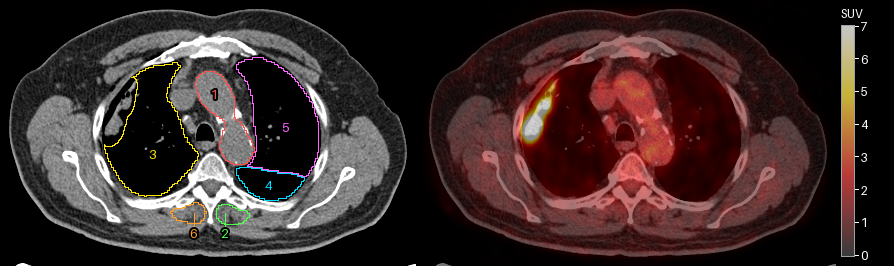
[18F]FDG PET/CT, transverse slice; CT on the left, PET fused with CT on the right.
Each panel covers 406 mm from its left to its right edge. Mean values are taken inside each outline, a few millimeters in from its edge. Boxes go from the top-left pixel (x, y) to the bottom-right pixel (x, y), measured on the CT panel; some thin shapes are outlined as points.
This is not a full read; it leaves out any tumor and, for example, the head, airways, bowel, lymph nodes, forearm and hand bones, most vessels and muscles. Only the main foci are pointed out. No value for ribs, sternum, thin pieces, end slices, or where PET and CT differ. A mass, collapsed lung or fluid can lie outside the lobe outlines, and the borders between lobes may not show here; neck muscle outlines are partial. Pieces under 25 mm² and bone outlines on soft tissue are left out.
Thoracic level.
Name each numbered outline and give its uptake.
1: aorta, SUVmean 2.6
2: left deep back muscles, SUVmean 1.2
3: right upper lobe, SUVmean 0.9
4: left lower lobe, SUVmean 0.7
5: left upper lobe, SUVmean 0.9
6: right deep back muscles, SUVmean 1.3
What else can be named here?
Left scapula: outline (345, 167) (352, 168) (354, 174) (342, 181) (336, 192) (326, 202) (306, 211) (300, 217) (296, 227) (289, 227) (288, 225) (305, 210) (320, 203) (333, 192) (340, 173)
Right scapula: outline (65, 151) (72, 151) (77, 155) (79, 176) (82, 182) (119, 221) (109, 220) (104, 206) (83, 188) (76, 174) (76, 166) (63, 157)
Sternum: (190, 37) to (228, 58)
Vertebrae (parts of two levels): (195, 153) to (229, 181) and (193, 187) to (206, 196) and (216, 187) to (231, 196) and (195, 194) to (223, 221) and (176, 197) to (192, 207) and (228, 197) to (246, 207); SUVmean 2.4
Right ribs: (144, 51) to (169, 66) and (93, 107) to (103, 140) and (96, 154) to (114, 186) and outline (192, 182) (195, 182) (193, 186) (171, 206) (139, 207) (127, 201) (127, 199) (155, 201) (186, 188)
Left ribs: (247, 48) to (255, 55) and (309, 87) to (326, 126) and (312, 151) to (326, 181) and outline (229, 178) (237, 189) (261, 201) (276, 204) (290, 201) (294, 203) (286, 209) (251, 207) (227, 184)
There is a focus of increased uptake in the right lung field, in or next to the right upper lobe (peak above SUV 7, the top of the scale), at (101, 95) to (131, 142).